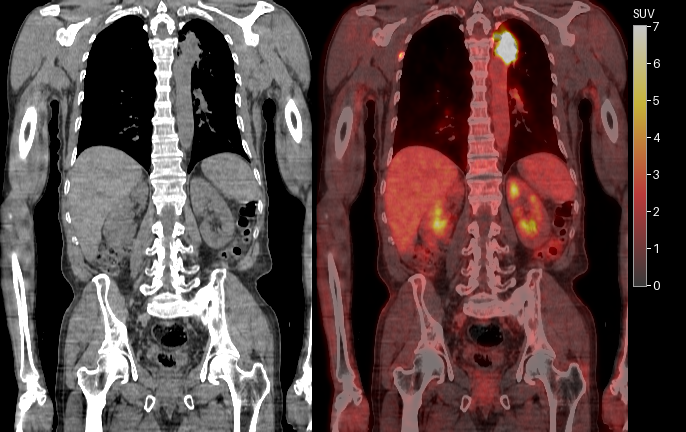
18F-FDG PET/CT, coronal slice; CT on the left, PET fused with CT on the right.
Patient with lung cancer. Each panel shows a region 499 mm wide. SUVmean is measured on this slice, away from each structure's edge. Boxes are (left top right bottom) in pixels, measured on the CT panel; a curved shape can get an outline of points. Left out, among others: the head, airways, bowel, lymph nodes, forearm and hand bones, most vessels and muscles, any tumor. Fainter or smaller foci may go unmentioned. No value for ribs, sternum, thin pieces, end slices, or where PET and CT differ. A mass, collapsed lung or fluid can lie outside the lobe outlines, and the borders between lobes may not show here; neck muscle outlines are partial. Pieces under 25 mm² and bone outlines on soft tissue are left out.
The plane lies in the back part of the trunk.
[{"structure": "left kidney", "location": "(190 179 234 248)", "uptake": "SUVmean 2.5"}, {"structure": "right kidney", "location": "(104 200 134 241) and (132 191 145 204)", "uptake": "SUVmean 3.3"}, {"structure": "liver", "location": "(69 146 140 261)", "uptake": "SUVmean 2.6"}, {"structure": "left lower lobe", "location": "outline 191,77 201,83 210,101 225,116 236,123 243,152 248,159 237,152 224,150 223,152 214,152 200,159 188,171 193,147 194,116 206,108 206,100 202,90 199,87 193,87 191,90 and (193 100 199 110)", "uptake": "SUVmean 0.9"}, {"structure": "right lower lobe", "location": "(77 83 154 169)", "uptake": "SUVmean 1.0"}, {"structure": "right middle lobe", "location": "(80 128 86 134)"}, {"structure": "left upper lobe", "location": "(186 19 235 122)", "uptake": "SUVmean 0.5"}, {"structure": "right upper lobe", "location": "(80 16 154 132)", "uptake": "SUVmean 0.3"}, {"structure": "spleen", "location": "(200 153 256 201)", "uptake": "SUVmean 2.2"}, {"structure": "aorta", "location": "(172 44 194 150)", "uptake": "SUVmean 2.1"}, {"structure": "pulmonary artery", "location": "(202 100 204 104)"}, {"structure": "left deep back muscles", "location": "(165 0 182 15)", "uptake": "SUVmean 0.9"}, {"structure": "right deep back muscles", "location": "(140 0 156 15)", "uptake": "SUVmean 1.0"}, {"structure": "left gluteus medius", "location": "(226 276 269 361)", "uptake": "SUVmean 0.8"}, {"structure": "right gluteus medius", "location": "(64 284 95 373)", "uptake": "SUVmean 0.8"}, {"structure": "left gluteus minimus", "location": "outline 229,321 249,351 248,361 245,361 235,345 229,331", "uptake": "SUVmean 1.0"}, {"structure": "right gluteus minimus", "location": "outline 97,313 100,313 103,318 103,338 95,354 87,363 80,366 78,362 94,333", "uptake": "SUVmean 0.9"}, {"structure": "left psoas", "location": "(185 207 199 247)", "uptake": "SUVmean 0.8"}, {"structure": "right psoas", "location": "outline 149,205 151,205 152,213 146,230 142,264 137,270 135,278 130,268 132,249", "uptake": "SUVmean 0.8"}, {"structure": "right iliopsoas", "location": "(109 286 126 319)", "uptake": "SUVmean 0.6"}, {"structure": "left ilium and acetabulum", "location": "(200 269 238 384)", "uptake": "SUVmean 1.0"}, {"structure": "left inferior pubic (ischiopubic) ramus", "location": "(183 395 193 408)", "uptake": "SUVmean 0.8"}, {"structure": "right ilium and acetabulum", "location": "outline 97,274 106,274 109,281 106,295 107,303 115,317 125,327 126,343 136,374 135,380 132,378 130,369 119,357 116,355 102,355 99,352 105,338 105,323 97,298 96,286 93,282 93,277", "uptake": "SUVmean 1.0"}, {"structure": "right inferior pubic (ischiopubic) ramus", "location": "(144 395 154 412)", "uptake": "SUVmean 1.0"}, {"structure": "sacrum", "location": "(147 288 208 320)", "uptake": "SUVmean 1.2"}, {"structure": "left femur", "location": "(210 355 269 431)", "uptake": "SUVmean 0.5"}, {"structure": "right femur", "location": "(77 353 127 431)", "uptake": "SUVmean 0.5"}, {"structure": "left humerus", "location": "(285 98 301 141)", "uptake": "SUVmean 0.5"}, {"structure": "right humerus", "location": "(18 105 36 159)", "uptake": "SUVmean 0.5"}, {"structure": "left scapula", "location": "outline 258,2 270,4 272,10 261,13 254,19 251,26 251,31 257,33 257,43 254,46 246,45 243,30 230,18 217,11 207,10 200,6 213,7 232,18 245,18 254,10", "uptake": "SUVmean 0.8"}, {"structure": "right scapula", "location": "(57 21 87 46) and (41 5 58 15)", "uptake": "SUVmean 1.0"}, {"structure": "vertebrae (parts of 17 levels)", "location": "(157 2 165 11) and (139 7 148 17) and (177 7 184 17) and (151 14 173 24) and (151 25 156 34) and (167 25 173 34) and (152 39 160 43) and (164 39 171 41) and (153 44 172 59) and (154 60 171 75) and (155 74 170 89) and (155 90 169 103) and (152 105 173 120) and (152 121 176 138) and (151 139 181 157) and (150 158 184 176) and (152 179 185 199) and (153 198 184 215) and (151 221 162 238) and (172 223 183 236) and (146 239 164 266) and outline 177,239 185,248 192,246 192,252 183,252 182,254 178,250 174,266 170,255 170,248 175,245 and outline 178,258 181,258 183,269 189,270 194,265 196,265 198,269 193,273 186,273 185,271 180,271 178,269 176,272 177,278 174,280 171,275 170,267 174,267 177,264 and (145 260 163 278) and (172 276 198 291) and (140 277 160 294) and (155 293 179 298)", "uptake": "SUVmean 1.8"}, {"structure": "right ribs", "location": "outline 133,7 136,7 137,13 129,13 128,15 115,18 110,22 105,22 115,12 126,11 127,9 132,9 and (143 25 146 31) and (89 35 94 43) and (149 40 151 46) and (82 53 87 60) and (80 72 84 82) and (78 93 82 104) and (75 118 79 131) and (71 148 76 166) and (64 181 68 194) and (66 212 69 222)"}, {"structure": "left ribs", "location": "(188 9 211 20) and (179 23 182 27) and (225 35 231 45) and (174 39 176 45) and (232 54 237 64) and (235 74 240 85) and (235 95 239 106) and (236 118 243 131) and (243 142 250 157) and (254 170 259 183) and (258 202 261 211) and (253 228 257 238)"}]
Increased uptake in or close to the left kidney lies at (194 184 201 196) and (205 220 219 231); brightest of these: peak SUV 5.9 in this picture. Increased uptake in or close to the right kidney lies at (116 209 129 229); peak SUV 6.2 in this picture.
Increased uptake in the chest, left of the midline, next to the left upper lobe and the aorta covers (175 25 201 64) (peak above SUV 7, the top of the scale).